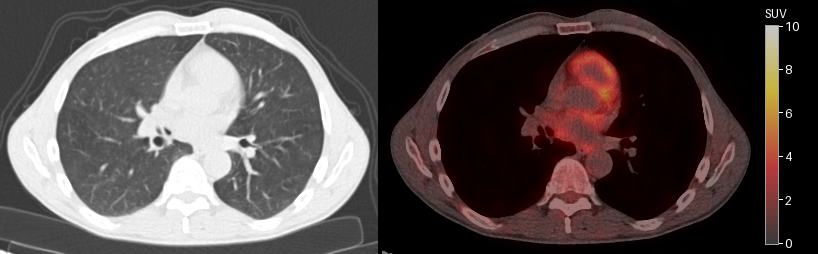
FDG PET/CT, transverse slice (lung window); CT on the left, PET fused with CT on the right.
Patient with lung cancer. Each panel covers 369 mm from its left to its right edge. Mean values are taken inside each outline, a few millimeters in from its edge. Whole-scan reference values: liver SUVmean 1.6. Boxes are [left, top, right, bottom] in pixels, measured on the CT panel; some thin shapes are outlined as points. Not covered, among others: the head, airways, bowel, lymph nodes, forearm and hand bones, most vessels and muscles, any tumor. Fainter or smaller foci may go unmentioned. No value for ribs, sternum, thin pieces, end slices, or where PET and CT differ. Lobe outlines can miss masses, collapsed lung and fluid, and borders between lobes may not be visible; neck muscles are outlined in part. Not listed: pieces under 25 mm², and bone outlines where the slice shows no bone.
Thoracic level.
Structures:
Left lower lobe: [213, 118, 322, 219]; SUVmean about 0.3, well below the liver
Right lower lobe: [56, 111, 183, 216]; SUVmean about 0.4, well below the liver
Right middle lobe: [62, 64, 167, 133]; SUVmean about 0.3, well below the liver
Left upper lobe: [205, 32, 321, 134]; SUVmean about 0.3, well below the liver
Right upper lobe: [80, 34, 202, 76]; SUVmean about 0.3, well below the liver
Left atrium: [177, 112, 219, 140]; SUVmean about 2.1, above the liver
Right atrium: [165, 72, 179, 97]; SUVmean about 1.2, below the liver
Aorta: [182, 86, 215, 110] and [203, 151, 230, 177]; SUVmean about 1.3, below the liver
Junction of the right ventricular outflow tract and the main pulmonary artery: [194, 52, 235, 90]; SUVmean about 3.0, above the liver
Left deep back muscles: [191, 212, 236, 233]; SUVmean about 0.8
Right deep back muscles: [140, 211, 181, 233]; SUVmean about 0.9
Left scapula: outline 348,144 352,147 350,159 341,168 335,179 330,184 324,185
Right scapula: outline 26,138 34,146 43,167 48,173 47,176 38,170 26,153 24,149 24,140
Sternum: [175, 21, 210, 34]
Vertebrae (parts of two levels): [168, 160, 207, 193] and [166, 200, 209, 214] and [183, 217, 187, 231]; SUVmean about 2.0
Right ribs: [56, 81, 67, 111] and [48, 141, 58, 160] and [57, 175, 72, 196] and [157, 186, 170, 204] and [82, 209, 119, 228]
Left ribs: [320, 95, 330, 133] and [314, 160, 326, 182] and [206, 188, 217, 204] and [294, 191, 312, 211] and [250, 220, 278, 230]